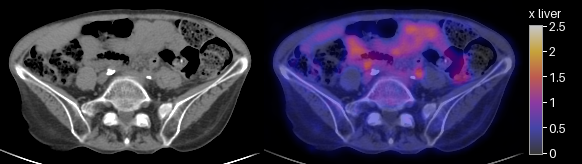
18F-FDG PET/CT, transverse slice; left: CT; right: fused PET/CT.
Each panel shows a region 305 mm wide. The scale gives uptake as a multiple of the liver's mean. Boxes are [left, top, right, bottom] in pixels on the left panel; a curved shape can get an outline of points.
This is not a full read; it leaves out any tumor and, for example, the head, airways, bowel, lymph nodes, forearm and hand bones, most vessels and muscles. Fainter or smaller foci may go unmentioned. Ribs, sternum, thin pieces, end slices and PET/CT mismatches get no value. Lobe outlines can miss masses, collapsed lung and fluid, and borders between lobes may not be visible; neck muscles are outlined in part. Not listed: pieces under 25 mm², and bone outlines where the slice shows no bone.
Pelvic level.
[{"structure": "liver", "location": "[41, 23, 81, 50]", "uptake": "here 0.8 times the whole liver's mean"}, {"structure": "left iliac artery", "location": "[141, 70, 153, 79]"}, {"structure": "right iliac artery", "location": "[107, 66, 117, 74]"}, {"structure": "left iliac vein", "location": "[124, 70, 146, 83]"}, {"structure": "right iliac vein", "location": "[98, 73, 107, 83]"}, {"structure": "left deep back muscles", "location": "[132, 130, 159, 149]", "uptake": "mean uptake 0.3 times the liver's"}, {"structure": "right deep back muscles", "location": "[90, 125, 122, 149]", "uptake": "mean uptake 0.3 times the liver's"}, {"structure": "left gluteus medius", "location": "outline 231,78 235,78 232,86 195,122 184,126 183,120 189,109 205,94", "uptake": "mean uptake 0.3 times the liver's"}, {"structure": "right gluteus medius", "location": "outline 30,84 44,90 59,104 67,118 66,124 57,118 31,89", "uptake": "mean uptake 0.4 times the liver's"}, {"structure": "left psoas", "location": "[155, 69, 179, 88]", "uptake": "mean uptake 0.3 times the liver's"}, {"structure": "left iliacus", "location": "[177, 84, 204, 99]"}, {"structure": "right psoas", "location": "[75, 65, 96, 89]", "uptake": "mean uptake 0.3 times the liver's"}, {"structure": "right iliacus", "location": "[54, 87, 69, 97]"}, {"structure": "left ilium", "location": "outline 241,57 247,60 244,70 195,99 184,112 176,135 168,145 164,145 161,129 175,105 211,85", "uptake": "mean uptake 0.4 times the liver's"}, {"structure": "right ilium", "location": "outline 16,65 76,105 89,128 81,141 72,133 68,115 59,101 34,83 24,80 17,73", "uptake": "mean uptake 0.4 times the liver's"}, {"structure": "sacrum", "location": "[158, 104, 171, 117] and [81, 104, 93, 114] and [135, 114, 146, 121] and [104, 113, 115, 121]"}, {"structure": "vertebra", "location": "[88, 78, 149, 110] and [106, 118, 115, 125] and [137, 121, 143, 126]", "uptake": "mean uptake 0.7 times the liver's"}]